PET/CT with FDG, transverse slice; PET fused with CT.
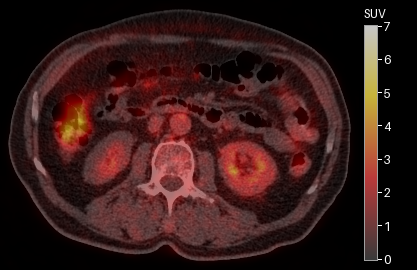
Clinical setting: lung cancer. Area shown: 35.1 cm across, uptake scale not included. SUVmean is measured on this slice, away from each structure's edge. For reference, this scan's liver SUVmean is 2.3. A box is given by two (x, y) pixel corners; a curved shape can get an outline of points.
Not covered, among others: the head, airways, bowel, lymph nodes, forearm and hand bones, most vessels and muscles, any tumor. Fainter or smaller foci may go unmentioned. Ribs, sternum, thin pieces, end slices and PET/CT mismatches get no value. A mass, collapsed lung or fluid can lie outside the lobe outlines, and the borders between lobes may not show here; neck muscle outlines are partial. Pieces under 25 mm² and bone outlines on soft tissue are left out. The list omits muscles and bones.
The slice passes through the abdomen.
The left kidney is at (218, 142)-(276, 195), SUVmean 2.4, similar to the liver. Right kidney: (83, 131)-(133, 184). The aorta is at (169, 113)-(190, 133), SUVmean 2.1, similar to the liver. Inferior vena cava: (148, 116)-(164, 132).
Further areas of uptake in the abdomen or pelvis: (64, 123)-(74, 138) and (75, 115)-(83, 129); brightest of these: peak SUV 4.9 in this picture.